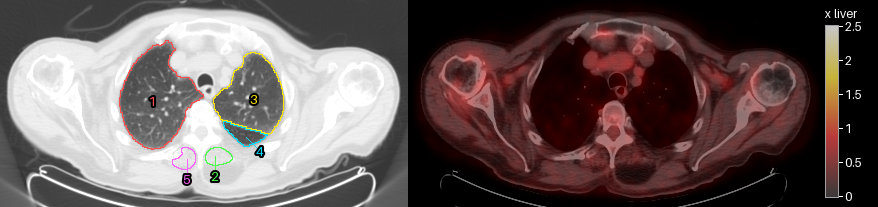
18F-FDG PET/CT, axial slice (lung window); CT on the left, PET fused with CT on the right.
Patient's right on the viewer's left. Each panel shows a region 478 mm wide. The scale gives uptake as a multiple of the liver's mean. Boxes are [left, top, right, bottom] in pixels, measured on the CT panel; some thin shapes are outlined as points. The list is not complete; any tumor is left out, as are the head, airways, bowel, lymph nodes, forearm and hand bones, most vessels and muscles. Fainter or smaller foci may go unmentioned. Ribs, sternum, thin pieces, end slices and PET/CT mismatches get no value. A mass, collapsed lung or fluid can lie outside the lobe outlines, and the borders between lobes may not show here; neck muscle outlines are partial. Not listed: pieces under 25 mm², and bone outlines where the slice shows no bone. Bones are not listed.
Chest.
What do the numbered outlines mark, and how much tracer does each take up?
1: right upper lobe, mean uptake 0.2 times the liver's
2: left deep back muscles, mean uptake 0.4 times the liver's
3: left upper lobe, mean uptake 0.2 times the liver's
4: left lower lobe
5: right deep back muscles, mean uptake 0.4 times the liver's